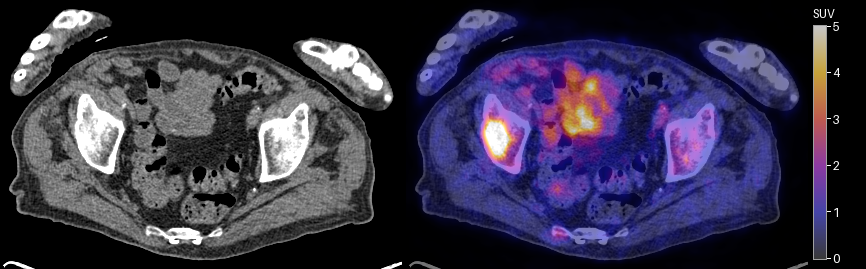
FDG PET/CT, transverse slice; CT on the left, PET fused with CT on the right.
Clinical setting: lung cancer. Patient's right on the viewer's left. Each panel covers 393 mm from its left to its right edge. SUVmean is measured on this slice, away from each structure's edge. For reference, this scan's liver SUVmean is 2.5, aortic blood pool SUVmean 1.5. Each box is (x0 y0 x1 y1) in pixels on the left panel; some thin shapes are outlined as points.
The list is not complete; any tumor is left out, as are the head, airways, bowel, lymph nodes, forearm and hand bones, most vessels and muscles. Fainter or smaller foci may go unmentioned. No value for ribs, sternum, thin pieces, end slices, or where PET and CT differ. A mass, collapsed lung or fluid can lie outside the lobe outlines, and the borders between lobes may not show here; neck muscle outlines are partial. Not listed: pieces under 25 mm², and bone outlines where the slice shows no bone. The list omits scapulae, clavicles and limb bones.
Pelvis.
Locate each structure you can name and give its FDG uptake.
Left iliac artery at (254 103 261 113). Right iliac artery: (109 88 127 107). The left iliac vein is at (246 109 259 127). The right iliac vein is at (125 101 134 119). Left gluteus maximus (226 183 351 240): SUVmean 0.7. The right gluteus maximus is at outline 34,169 79,184 133,218 144,234 134,236 52,204 38,188, SUVmean 0.7. Left gluteus medius, (297 123 362 185), SUVmean 0.7. Right gluteus medius (25 111 67 173): SUVmean 0.7. Left gluteus minimus, outline 329,114 336,118 333,142 304,173 292,176, SUVmean 0.7. Right gluteus minimus, outline 52,103 59,104 62,122 84,163 68,156 49,127 48,111, SUVmean 0.6. The left iliopsoas is at (265 89 322 117), SUVmean 0.9. Right iliopsoas, (66 80 119 116), SUVmean 1.2. Left hip bone, (258 103 308 182), SUVmean 1.6. Right hip bone (75 94 124 173): SUVmean 1.7 away from the focus. Sacrum (146 226 202 244) and (208 229 221 236): SUVmean 0.8.
Focal uptake in the right hip bone, at (79 121 103 156): peak above SUV 5, the top of the scale.
Further areas of uptake in the abdomen or pelvis: (160 106 189 133) and (180 81 188 91); highest among them: peak above SUV 5, the top of the scale.